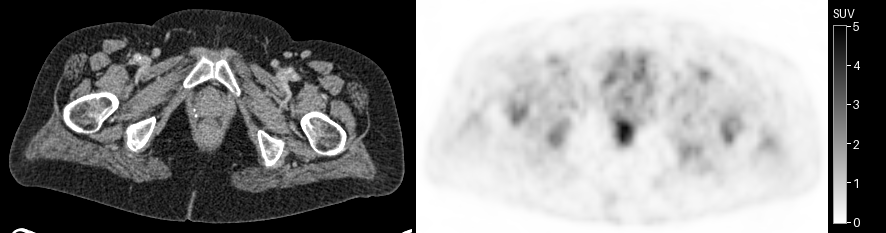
18F-FDG PET/CT, axial slice; CT on the left, PET in inverted gray scale on the right.
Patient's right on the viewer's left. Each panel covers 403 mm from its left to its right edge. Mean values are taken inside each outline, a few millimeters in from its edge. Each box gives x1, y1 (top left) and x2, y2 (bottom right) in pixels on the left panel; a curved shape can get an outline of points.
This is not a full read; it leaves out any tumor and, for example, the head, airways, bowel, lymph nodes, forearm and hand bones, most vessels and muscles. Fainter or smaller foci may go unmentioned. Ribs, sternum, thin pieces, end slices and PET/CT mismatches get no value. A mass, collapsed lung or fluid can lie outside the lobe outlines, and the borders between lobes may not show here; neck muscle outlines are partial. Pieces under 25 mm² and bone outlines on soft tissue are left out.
The slice passes through the pelvis.
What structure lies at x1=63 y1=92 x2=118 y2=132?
Right femur, SUVmean about 1.1.
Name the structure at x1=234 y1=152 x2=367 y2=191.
Left gluteus maximus, SUVmean about 0.6.
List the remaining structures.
Right ischium: x1=126 y1=118 x2=154 y2=151; SUVmean about 2.0
Right iliopsoas: x1=100 y1=65 x2=126 y2=91; SUVmean about 1.0
Left pubic bone: x1=215 y1=58 x2=239 y2=95; SUVmean about 2.2
Right gluteus maximus: x1=41 y1=128 x2=168 y2=180; SUVmean about 0.6
Left iliopsoas: x1=300 y1=85 x2=323 y2=109; SUVmean about 0.8
Left femur: x1=300 y1=111 x2=346 y2=155; SUVmean about 1.2
Right pubic bone: x1=183 y1=56 x2=213 y2=89; SUVmean about 2.0
Left ischium: x1=257 y1=130 x2=283 y2=166; SUVmean about 1.6
There is also increased uptake at x1=205 y1=125 x2=212 y2=139 (peak SUV 4.8 in this picture), outside the named organs.